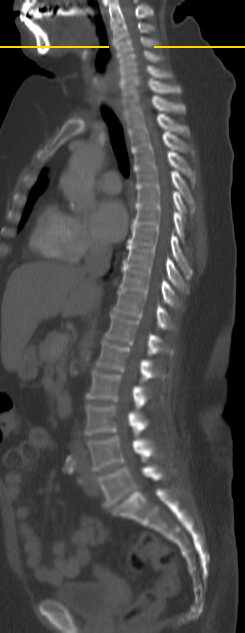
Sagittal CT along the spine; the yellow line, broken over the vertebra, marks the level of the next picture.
The slice is at C4.
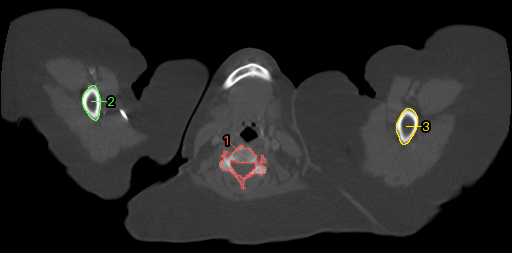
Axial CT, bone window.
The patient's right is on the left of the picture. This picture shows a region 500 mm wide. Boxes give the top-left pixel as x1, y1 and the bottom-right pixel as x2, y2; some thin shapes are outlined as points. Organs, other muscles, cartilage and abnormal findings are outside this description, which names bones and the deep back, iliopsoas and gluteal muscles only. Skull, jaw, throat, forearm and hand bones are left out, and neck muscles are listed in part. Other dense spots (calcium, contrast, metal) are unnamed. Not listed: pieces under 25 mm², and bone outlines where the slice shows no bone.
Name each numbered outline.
1: C4 vertebra
2: right humerus
3: left humerus
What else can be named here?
Left deep back muscles (part): x1=249 y1=180 x2=257 y2=190